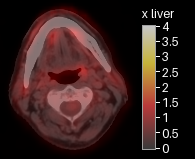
[18F]FDG PET/CT, transverse slice; fused image.
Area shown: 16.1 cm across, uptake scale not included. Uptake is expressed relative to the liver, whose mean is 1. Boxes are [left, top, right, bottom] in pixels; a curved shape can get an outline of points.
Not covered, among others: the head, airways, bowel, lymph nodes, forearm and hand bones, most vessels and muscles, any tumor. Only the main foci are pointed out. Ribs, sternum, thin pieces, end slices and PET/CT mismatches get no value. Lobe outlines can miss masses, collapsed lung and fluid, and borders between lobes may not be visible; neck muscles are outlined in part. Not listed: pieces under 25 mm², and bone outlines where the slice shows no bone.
Level of the upper cervical spine.
[{"structure": "cervical vertebra", "location": "[47, 86, 91, 121]", "uptake": "mean uptake 0.7 times the liver's"}]